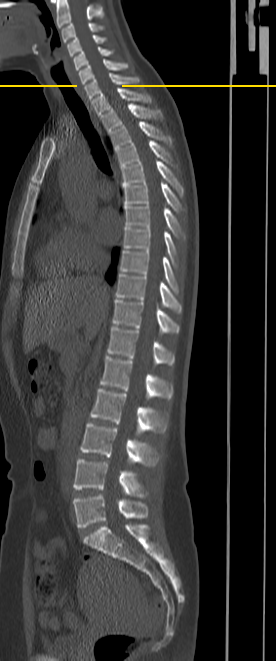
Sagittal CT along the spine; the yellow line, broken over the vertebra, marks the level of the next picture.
The line crosses the C7 vertebral body.
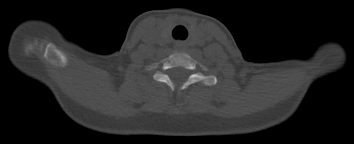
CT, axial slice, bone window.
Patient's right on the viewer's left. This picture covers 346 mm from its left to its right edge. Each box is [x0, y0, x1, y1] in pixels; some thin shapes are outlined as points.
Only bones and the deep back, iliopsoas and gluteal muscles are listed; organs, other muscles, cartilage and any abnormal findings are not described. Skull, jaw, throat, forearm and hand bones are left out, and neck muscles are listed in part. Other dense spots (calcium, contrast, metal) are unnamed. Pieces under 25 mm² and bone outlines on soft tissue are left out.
The C7 vertebra is at [161, 54, 197, 68] and [155, 76, 174, 88] and [181, 77, 197, 88] and [147, 63, 158, 70]. Part of T1 at [190, 72, 215, 85] and [153, 72, 161, 78]. Right clavicle at [44, 44, 68, 65]. Right scapula at [27, 45, 33, 50]. The left deep back muscles are at [182, 86, 209, 110]. The right deep back muscles are at [144, 83, 169, 108].